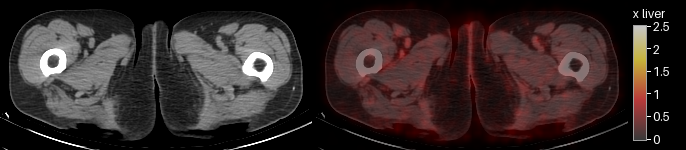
18F-FDG PET/CT, transverse slice; left: CT; right: fused PET/CT.
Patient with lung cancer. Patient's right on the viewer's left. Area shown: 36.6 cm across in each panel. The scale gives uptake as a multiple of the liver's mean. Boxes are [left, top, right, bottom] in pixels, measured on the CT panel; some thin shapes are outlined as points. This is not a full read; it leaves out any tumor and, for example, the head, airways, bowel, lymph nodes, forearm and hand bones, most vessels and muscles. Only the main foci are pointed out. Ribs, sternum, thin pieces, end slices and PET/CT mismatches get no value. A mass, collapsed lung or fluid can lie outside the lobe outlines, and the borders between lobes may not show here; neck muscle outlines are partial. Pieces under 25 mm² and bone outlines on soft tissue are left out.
Level of the upper thighs, below the pelvic bones.
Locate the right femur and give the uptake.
At [40, 48, 66, 76]; mean uptake 0.2 times the liver's.
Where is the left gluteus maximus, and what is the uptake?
At [206, 90, 269, 124]; mean uptake 0.2 times the liver's.
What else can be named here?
Left femur: [241, 52, 273, 81]; mean uptake 0.1 times the liver's
Right gluteus maximus: [45, 90, 102, 119]; mean uptake 0.2 times the liver's